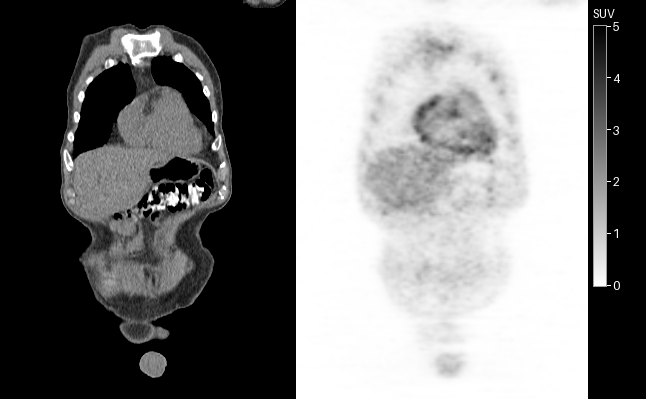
[18F]FDG PET/CT, coronal slice; CT on the left, PET in inverted gray scale on the right.
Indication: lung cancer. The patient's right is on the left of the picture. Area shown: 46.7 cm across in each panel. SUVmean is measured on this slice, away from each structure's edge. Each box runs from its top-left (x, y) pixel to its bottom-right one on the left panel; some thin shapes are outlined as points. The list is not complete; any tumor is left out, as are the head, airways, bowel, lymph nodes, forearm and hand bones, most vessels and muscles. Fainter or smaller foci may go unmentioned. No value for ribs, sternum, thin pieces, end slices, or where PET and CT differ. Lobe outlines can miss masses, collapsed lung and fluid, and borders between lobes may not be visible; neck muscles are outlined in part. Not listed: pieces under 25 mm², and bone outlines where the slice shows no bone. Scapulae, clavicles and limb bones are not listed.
The plane lies in the front part of the trunk.
Anatomy and uptake:
Liver: (74, 146) to (171, 214); mean SUV 1.7
Middle lobe of the right lung: (74, 105) to (124, 154); mean SUV 0.5
Upper lobe of the left lung: outline (156, 58) (169, 58) (175, 64) (181, 64) (199, 82) (202, 95) (208, 105) (212, 134) (205, 124) (189, 110) (180, 91) (171, 85) (156, 83) (151, 74) (151, 66); mean SUV 0.5
Upper lobe of the right lung: (81, 64) to (135, 113); mean SUV 0.5
Stomach with its contents: (148, 155) to (200, 184); mean SUV 0.7
Heart muscle: (189, 127) to (199, 141)
Right atrium: (118, 105) to (140, 139); mean SUV 2.5
Right ventricle: (139, 92) to (198, 147); mean SUV 1.8
Sternum: (122, 34) to (159, 63)
Right ribs: (106, 60) to (111, 68) and (87, 79) to (91, 83) and (79, 92) to (84, 102) and (75, 112) to (79, 123) and (68, 133) to (73, 141) and (64, 150) to (72, 168)
Left ribs: (174, 54) to (182, 61) and (195, 73) to (202, 80) and (203, 86) to (208, 96) and (212, 112) to (215, 123) and (211, 137) to (220, 149)